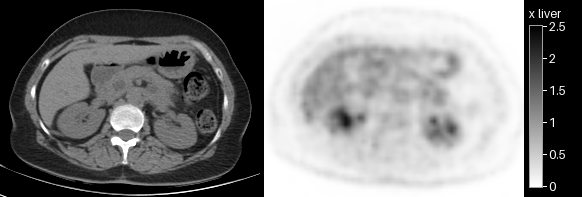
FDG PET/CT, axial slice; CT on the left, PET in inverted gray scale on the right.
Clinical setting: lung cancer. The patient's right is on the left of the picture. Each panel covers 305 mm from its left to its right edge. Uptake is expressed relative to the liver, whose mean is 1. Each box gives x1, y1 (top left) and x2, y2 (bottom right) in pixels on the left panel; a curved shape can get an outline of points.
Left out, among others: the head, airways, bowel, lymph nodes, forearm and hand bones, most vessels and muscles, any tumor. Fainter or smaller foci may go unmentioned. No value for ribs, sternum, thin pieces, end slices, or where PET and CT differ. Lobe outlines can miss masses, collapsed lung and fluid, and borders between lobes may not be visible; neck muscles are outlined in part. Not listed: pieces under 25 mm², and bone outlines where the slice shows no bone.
Abdominal level.
[{"structure": "left kidney", "location": "x1=154 y1=114 x2=195 y2=148", "uptake": "about 1.2 x liver"}, {"structure": "right kidney", "location": "x1=58 y1=102 x2=104 y2=137", "uptake": "about 1.3 x liver"}, {"structure": "liver", "location": "outline 91,44 170,45 171,48 151,54 144,60 85,63 83,69 88,78 89,94 59,108 51,125 46,125 39,110 40,90 46,76 64,56", "uptake": "mean uptake on this slice 1.0 times the whole liver's mean"}, {"structure": "pancreas", "location": "x1=112 y1=65 x2=175 y2=96", "uptake": "about 0.8 x liver"}, {"structure": "stomach with its contents", "location": "x1=145 y1=49 x2=194 y2=77", "uptake": "about 0.7 x liver"}, {"structure": "aorta", "location": "x1=126 y1=87 x2=141 y2=103"}, {"structure": "IVC", "location": "x1=105 y1=91 x2=118 y2=100"}, {"structure": "left paraspinal muscles", "location": "x1=129 y1=146 x2=177 y2=172", "uptake": "about 0.3 x liver"}, {"structure": "right paraspinal muscles", "location": "x1=68 y1=144 x2=120 y2=167", "uptake": "about 0.4 x liver"}, {"structure": "left psoas muscle", "location": "x1=144 y1=123 x2=148 y2=132"}, {"structure": "right psoas muscle", "location": "x1=103 y1=124 x2=108 y2=132"}, {"structure": "vertebra", "location": "x1=111 y1=106 x2=143 y2=131 and x1=112 y1=138 x2=137 y2=163"}, {"structure": "right ribs", "location": "x1=42 y1=61 x2=48 y2=68 and x1=31 y1=86 x2=34 y2=96 and x1=40 y1=121 x2=48 y2=133"}, {"structure": "left ribs", "location": "x1=216 y1=70 x2=221 y2=76 and x1=225 y1=97 x2=227 y2=105 and x1=213 y1=131 x2=219 y2=141"}]
Increased uptake in or close to the right kidney lies at x1=78 y1=114 x2=85 y2=125; up to 2.3 x liver.